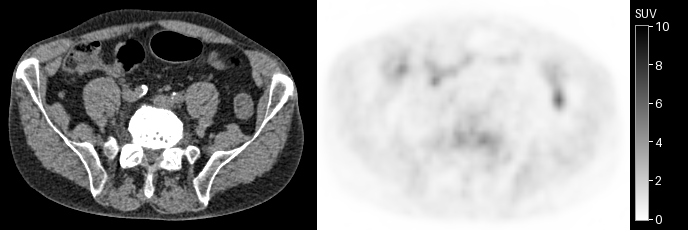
18F-FDG PET/CT, axial slice; CT on the left, PET in inverted gray scale on the right.
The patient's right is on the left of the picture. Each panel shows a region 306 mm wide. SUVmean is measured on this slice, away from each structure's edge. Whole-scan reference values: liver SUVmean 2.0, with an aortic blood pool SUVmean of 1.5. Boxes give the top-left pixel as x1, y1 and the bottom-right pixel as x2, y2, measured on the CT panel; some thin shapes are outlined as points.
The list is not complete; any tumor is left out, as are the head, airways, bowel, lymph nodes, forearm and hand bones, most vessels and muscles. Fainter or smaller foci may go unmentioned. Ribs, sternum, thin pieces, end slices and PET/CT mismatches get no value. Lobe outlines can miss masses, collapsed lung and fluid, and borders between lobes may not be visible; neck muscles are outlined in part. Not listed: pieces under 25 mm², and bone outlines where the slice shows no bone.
Pelvis.
| Structure | Location | Uptake |
|---|---|---|
| left iliac artery | x1=171 y1=92 x2=183 y2=102 | - |
| right iliac artery | x1=135 y1=84 x2=146 y2=96 | - |
| left iliac vein | x1=154 y1=95 x2=176 y2=109 | - |
| right common iliac vein | x1=123 y1=89 x2=136 y2=102 | - |
| left paraspinal muscles | x1=157 y1=175 x2=194 y2=209 | mean SUV 0.7 |
| right paraspinal muscles | x1=104 y1=169 x2=143 y2=208 | mean SUV 0.6 |
| left gluteus medius | outline 288,104 291,116 287,136 271,165 248,182 225,191 215,191 214,181 221,170 256,143 277,113 | mean SUV 1.1 |
| right gluteus medius | outline 20,93 25,93 46,128 82,164 85,170 82,183 58,173 35,154 21,123 | mean SUV 1.0 |
| left psoas muscle | x1=184 y1=83 x2=217 y2=126 | mean SUV 0.8 |
| left iliopsoas muscle | x1=212 y1=124 x2=247 y2=148 | mean SUV 0.8 |
| left iliacus muscle | x1=255 y1=92 x2=267 y2=123 | - |
| right psoas muscle | x1=84 y1=78 x2=119 y2=120 | mean SUV 0.9 |
| right iliacus muscle | x1=47 y1=104 x2=68 y2=126 | mean SUV 0.8 |
| right iliopsoas muscle | x1=70 y1=124 x2=91 y2=139 | - |
| left iliac bone | outline 275,72 290,78 293,83 290,96 259,134 217,170 204,205 198,199 195,178 212,153 236,149 254,136 268,106 | mean SUV 1.3 |
| right iliac bone | outline 30,57 37,60 40,99 49,119 75,143 90,143 105,170 106,180 94,197 83,161 50,126 26,83 17,77 21,61 | mean SUV 1.3 |
| sacrum | x1=160 y1=143 x2=199 y2=162 and x1=121 y1=141 x2=142 y2=157 and x1=104 y1=140 x2=119 y2=159 | mean SUV 1.8 |
| vertebra | x1=129 y1=106 x2=182 y2=146 and x1=124 y1=155 x2=140 y2=166 and x1=160 y1=160 x2=174 y2=169 | mean SUV 1.9 |
There is increased uptake outside the named organs at x1=238 y1=93 x2=244 y2=105 (SUV up to 5.8 here).